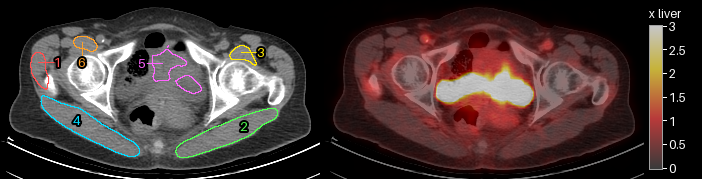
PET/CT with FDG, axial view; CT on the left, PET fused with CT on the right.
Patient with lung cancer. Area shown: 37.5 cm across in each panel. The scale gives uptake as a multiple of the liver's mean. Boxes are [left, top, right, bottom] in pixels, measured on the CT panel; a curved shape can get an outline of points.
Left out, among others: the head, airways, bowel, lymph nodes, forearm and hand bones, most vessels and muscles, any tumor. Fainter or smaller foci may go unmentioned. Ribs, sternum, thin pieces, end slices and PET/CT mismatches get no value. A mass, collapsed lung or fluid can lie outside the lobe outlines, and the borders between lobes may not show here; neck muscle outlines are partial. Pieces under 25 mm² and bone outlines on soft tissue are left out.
The slice passes through the pelvis.
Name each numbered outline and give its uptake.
1: right gluteus medius, about 0.4 x liver
2: left gluteus maximus, about 0.3 x liver
3: left iliopsoas muscle, about 0.3 x liver
4: right gluteus maximus, about 0.3 x liver
5: bladder, peak above the display maximum of 3 x liver
6: right iliopsoas muscle, about 0.4 x liver
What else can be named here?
Left femoral artery: [220, 40, 228, 49]
Right femoral artery: [96, 35, 103, 42]
Left femoral vein: [214, 44, 221, 50]
Right femoral vein: [104, 39, 109, 44]
Left pelvic bone around the acetabulum: outline 188,42 224,63 216,71 215,80 237,98 233,106 207,124 213,105 208,72 205,66 193,58; about 0.3 x liver
Right pelvic bone around the acetabulum: outline 130,43 133,43 130,54 117,63 112,72 108,91 112,117 87,100 82,93 95,88 106,77 107,68 98,54; about 0.4 x liver
Left femur: [219, 61, 284, 104]; about 0.2 x liver
Right femur: [66, 55, 104, 92] and [45, 75, 55, 93]; about 0.3 x liver
On PET there is increased uptake at [121, 67, 209, 106], in or next to the bladder (peak above the display maximum of 3 x liver).
There is increased uptake at [112, 80, 132, 102] (peak above the display maximum of 3 x liver).